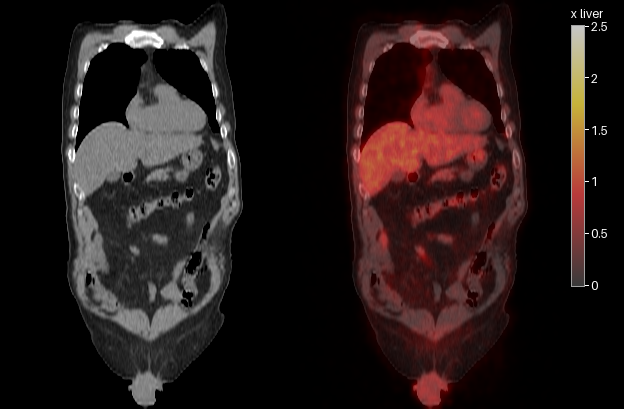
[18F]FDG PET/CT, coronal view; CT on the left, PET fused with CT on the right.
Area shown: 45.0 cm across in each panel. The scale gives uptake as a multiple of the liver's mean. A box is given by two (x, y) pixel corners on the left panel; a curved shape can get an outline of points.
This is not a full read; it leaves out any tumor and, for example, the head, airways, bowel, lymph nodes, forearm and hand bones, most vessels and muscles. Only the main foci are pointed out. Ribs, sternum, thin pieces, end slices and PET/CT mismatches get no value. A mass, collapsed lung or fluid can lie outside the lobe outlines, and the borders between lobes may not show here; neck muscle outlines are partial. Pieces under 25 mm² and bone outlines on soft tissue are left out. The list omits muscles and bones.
The plane lies in the front part of the trunk.
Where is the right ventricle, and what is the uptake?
At (143, 84)-(180, 133); mean uptake 0.7 times the liver's.
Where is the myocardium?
At (171, 100)-(206, 130).
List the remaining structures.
Liver: (75, 122)-(200, 196); mean uptake on this slice 0.9 times the whole liver's mean
Stomach: (175, 150)-(202, 180); mean uptake 0.7 times the liver's
Gallbladder: (107, 172)-(119, 180)
Left upper lobe: (154, 50)-(219, 130); mean uptake 0.2 times the liver's
Pancreas: (145, 169)-(170, 180); mean uptake 0.6 times the liver's
Right upper lobe: (83, 44)-(144, 96); mean uptake 0.2 times the liver's
Right middle lobe: (78, 91)-(132, 136); mean uptake 0.2 times the liver's
Right atrium: (124, 97)-(142, 130); mean uptake 0.8 times the liver's
Left ventricle: (180, 106)-(202, 127); mean uptake 0.6 times the liver's
Right lower lobe: (76, 134)-(83, 149)